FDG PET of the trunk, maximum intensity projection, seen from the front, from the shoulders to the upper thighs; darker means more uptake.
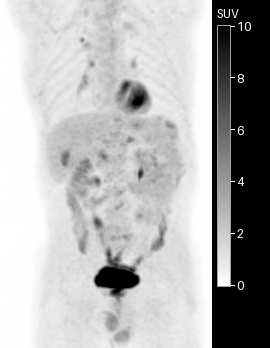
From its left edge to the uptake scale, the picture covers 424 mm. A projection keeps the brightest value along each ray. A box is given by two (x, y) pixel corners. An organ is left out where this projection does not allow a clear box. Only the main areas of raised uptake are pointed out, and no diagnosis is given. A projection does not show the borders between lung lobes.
From top to bottom:
Heart: (89, 73)-(154, 119); peak above SUV 10, the top of the scale
Liver: (44, 112)-(136, 186); projected value about SUV 2.4
Left kidney: (131, 143)-(166, 195); peak SUV 8.6 in this picture
Right kidney: (64, 152)-(97, 201); peak SUV 5.2 in this picture
Urinary bladder: (92, 251)-(141, 300); peak above SUV 10, the top of the scale
Focal uptake over the pancreas, at (101, 153)-(106, 160): peak SUV 5.8 in this picture. A focus of increased uptake lies over the right upper lobe, at (80, 38)-(84, 41); peak SUV 4.7 in this picture. A focus of increased uptake lies in the chest, right of the midline, at (88, 59)-(95, 68); peak SUV 4.7 in this picture. There is a focus of increased uptake in the lower chest or upper abdomen, left of the midline (peak SUV 4.7 in this picture), at (166, 124)-(173, 128). There is a focus of increased uptake in the right lung field, in or next to the right middle lobe (peak SUV 4.2 in this picture), at (78, 74)-(88, 91). A focus of increased uptake lies in the left lung field, in or next to the left upper lobe, at (130, 59)-(136, 68); peak SUV 3.9 in this picture.
Further increased uptake at (151, 227)-(166, 251), (92, 217)-(103, 230), (86, 176)-(100, 185) and (79, 239)-(85, 252) (brightest of these: peak SUV 7.2 in this picture) lies outside the named organs, though on this projection it may overlap them. There is also increased uptake at (108, 288)-(125, 297) and (61, 150)-(70, 167) on this projection (brightest of these: peak above SUV 10, the top of the scale).